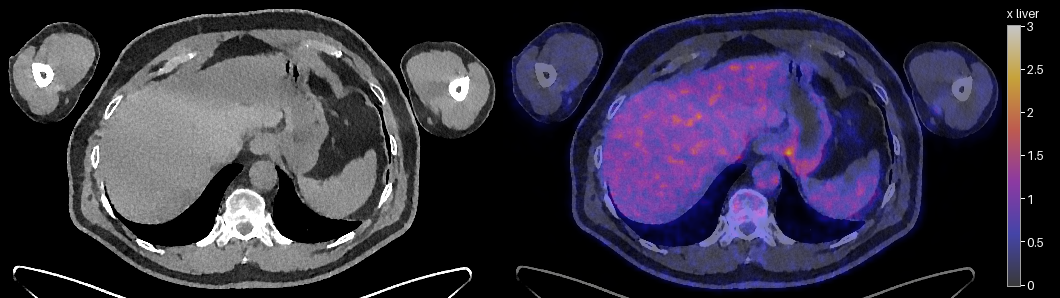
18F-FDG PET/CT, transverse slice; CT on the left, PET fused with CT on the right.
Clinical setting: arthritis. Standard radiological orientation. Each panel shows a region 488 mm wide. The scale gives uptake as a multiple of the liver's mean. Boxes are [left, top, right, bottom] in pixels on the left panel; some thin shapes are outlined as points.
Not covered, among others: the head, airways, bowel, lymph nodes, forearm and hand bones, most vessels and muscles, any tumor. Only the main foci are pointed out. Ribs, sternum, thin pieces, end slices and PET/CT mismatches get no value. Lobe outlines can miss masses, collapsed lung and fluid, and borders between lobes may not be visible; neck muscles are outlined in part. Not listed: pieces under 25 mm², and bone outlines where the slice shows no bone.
Level of the lung bases and upper abdomen.
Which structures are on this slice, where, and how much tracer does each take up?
| Structure | Location | Uptake |
|---|---|---|
| liver | [99, 53, 284, 224] | here 1.0 times the whole liver's mean |
| left lower lobe | [274, 171, 359, 242] | mean uptake 0.2 times the liver's |
| right lower lobe | outline 228,165 239,165 241,170 225,186 212,228 198,241 154,244 139,238 120,221 119,216 137,225 156,226 173,222 202,196 214,177 | mean uptake 0.3 times the liver's |
| spleen | [297, 151, 376, 218] | mean uptake 0.8 times the liver's |
| stomach | [274, 54, 328, 175] | mean uptake 0.5 times the liver's; within 1 cm of its outline or inside it: peak uptake 2.4 times the liver's mean |
| aorta | [249, 162, 276, 188] | mean uptake 0.8 times the liver's |
| inferior vena cava | [216, 146, 236, 162] | - |
| left deep back muscles | [250, 243, 318, 268] | mean uptake 0.2 times the liver's |
| right deep back muscles | [173, 241, 240, 270] | mean uptake 0.2 times the liver's |
| left humerus | [449, 76, 470, 99] | mean uptake 0.2 times the liver's |
| right humerus | [31, 62, 53, 86] | mean uptake 0.2 times the liver's |
| vertebra | [217, 189, 271, 245] | mean uptake 0.8 times the liver's |
| right ribs | [105, 95, 121, 117] and [91, 146, 98, 166] and [101, 194, 113, 217] and [195, 217, 224, 246] and [136, 238, 163, 253] | - |
| left ribs | [370, 83, 384, 102] and [390, 135, 395, 153] and [379, 183, 391, 206] and [265, 217, 292, 244] and [327, 232, 354, 247] | - |